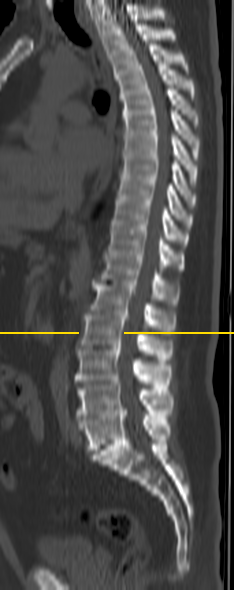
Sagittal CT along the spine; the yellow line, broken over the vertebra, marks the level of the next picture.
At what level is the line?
The line crosses the L2 vertebral body.
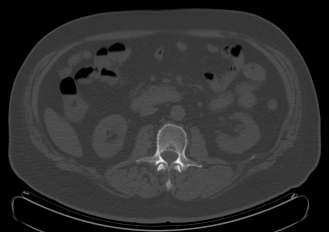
Axial CT, bone window.
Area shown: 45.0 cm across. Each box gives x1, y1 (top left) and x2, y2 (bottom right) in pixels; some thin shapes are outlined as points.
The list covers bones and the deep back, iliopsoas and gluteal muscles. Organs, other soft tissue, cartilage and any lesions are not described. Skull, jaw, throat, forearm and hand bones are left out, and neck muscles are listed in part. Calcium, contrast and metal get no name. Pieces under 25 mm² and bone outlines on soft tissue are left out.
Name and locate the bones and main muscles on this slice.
On this slice:
- Part of L1: x1=158 y1=164 x2=163 y2=169 and x1=166 y1=181 x2=170 y2=187 and x1=175 y1=165 x2=179 y2=170
- L2 vertebra: outline 167,124 178,126 184,131 186,136 184,155 201,166 189,165 183,169 178,163 172,163 178,157 178,154 172,150 164,150 159,154 167,164 161,161 156,164 136,161 155,154 158,131
- Left deep back muscles: x1=174 y1=165 x2=229 y2=198
- Right deep back muscles: x1=109 y1=165 x2=162 y2=196
- Left psoas: x1=190 y1=128 x2=206 y2=158
- Right psoas: x1=134 y1=127 x2=150 y2=155